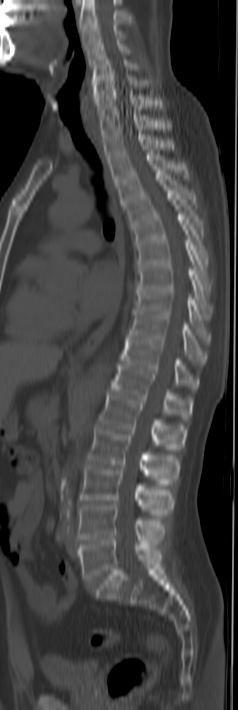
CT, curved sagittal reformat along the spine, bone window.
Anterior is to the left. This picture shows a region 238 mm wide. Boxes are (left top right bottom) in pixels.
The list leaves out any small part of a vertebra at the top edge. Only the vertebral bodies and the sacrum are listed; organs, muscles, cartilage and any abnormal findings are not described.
The C2 vertebra is at (79 0 97 29) (cut by the top edge). C3: (82 25 101 45). C4 at (88 45 105 61). The C5 vertebra is at (93 63 110 79). C6: (94 80 114 94). C7: (96 95 115 114). T1 at (100 114 120 129). T2 at (103 134 124 154). T3 at (110 155 131 179). The T4 vertebra is at (117 178 142 200). T5 at (127 198 153 221). The T6 vertebra is at (135 220 164 244). The T7 vertebra is at (138 240 170 264). The T8 vertebra is at (140 265 173 289). T9 at (137 290 173 309). The T10 vertebra is at (132 310 168 339). T11 at (125 340 161 369). T12: (115 365 153 396). The L1 vertebra is at (101 398 141 429). L2: (90 430 129 464). The L3 vertebra is at (81 470 121 499). The L4 vertebra is at (79 505 116 539). L5 at (79 540 115 576). Sacrum and coccyx at (96 565 194 699).